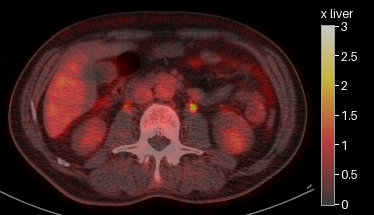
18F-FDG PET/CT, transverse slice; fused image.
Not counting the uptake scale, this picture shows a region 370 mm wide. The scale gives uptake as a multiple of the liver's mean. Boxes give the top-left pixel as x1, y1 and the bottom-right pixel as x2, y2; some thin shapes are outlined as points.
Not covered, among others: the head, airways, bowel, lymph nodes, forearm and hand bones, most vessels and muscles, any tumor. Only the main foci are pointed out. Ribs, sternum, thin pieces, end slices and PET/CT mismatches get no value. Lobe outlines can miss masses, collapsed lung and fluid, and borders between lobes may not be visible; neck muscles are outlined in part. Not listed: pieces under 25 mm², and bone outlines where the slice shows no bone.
Abdomen.
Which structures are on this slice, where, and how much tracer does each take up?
[{"structure": "gallbladder", "location": "x1=95 y1=61 x2=116 y2=82", "uptake": "mean uptake 0.4 times the liver's"}, {"structure": "left kidney", "location": "x1=214 y1=115 x2=251 y2=151"}, {"structure": "right kidney", "location": "x1=72 y1=118 x2=105 y2=153"}, {"structure": "liver", "location": "x1=42 y1=41 x2=130 y2=137", "uptake": "here 0.8 times the whole liver's mean"}, {"structure": "stomach", "location": "x1=158 y1=44 x2=184 y2=57"}, {"structure": "aorta", "location": "x1=154 y1=83 x2=175 y2=100", "uptake": "mean uptake 1.0 times the liver's"}, {"structure": "inferior vena cava", "location": "x1=131 y1=88 x2=152 y2=103"}, {"structure": "left deep back muscles", "location": "x1=163 y1=157 x2=221 y2=192", "uptake": "mean uptake 0.3 times the liver's"}, {"structure": "right deep back muscles", "location": "x1=92 y1=155 x2=152 y2=194", "uptake": "mean uptake 0.3 times the liver's"}, {"structure": "left psoas", "location": "x1=183 y1=109 x2=208 y2=146", "uptake": "mean uptake 0.2 times the liver's"}, {"structure": "right psoas", "location": "x1=108 y1=109 x2=135 y2=145", "uptake": "mean uptake 0.3 times the liver's"}, {"structure": "vertebra", "location": "outline 153,105 170,108 178,121 179,143 202,152 186,152 176,163 169,153 162,155 156,171 157,162 153,154 144,153 140,160 137,154 130,151 114,152 118,147 132,145 139,140 141,118", "uptake": "mean uptake 0.8 times the liver's"}, {"structure": "right rib", "location": "x1=58 y1=159 x2=68 y2=165"}]
Further areas of uptake in the abdomen or pelvis: x1=191 y1=105 x2=195 y2=109; peak uptake 2.4 times the liver's mean.